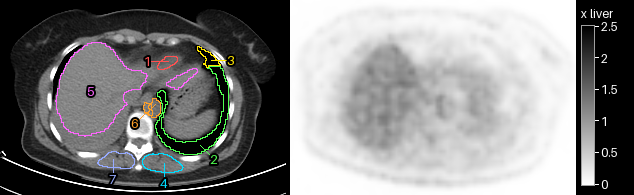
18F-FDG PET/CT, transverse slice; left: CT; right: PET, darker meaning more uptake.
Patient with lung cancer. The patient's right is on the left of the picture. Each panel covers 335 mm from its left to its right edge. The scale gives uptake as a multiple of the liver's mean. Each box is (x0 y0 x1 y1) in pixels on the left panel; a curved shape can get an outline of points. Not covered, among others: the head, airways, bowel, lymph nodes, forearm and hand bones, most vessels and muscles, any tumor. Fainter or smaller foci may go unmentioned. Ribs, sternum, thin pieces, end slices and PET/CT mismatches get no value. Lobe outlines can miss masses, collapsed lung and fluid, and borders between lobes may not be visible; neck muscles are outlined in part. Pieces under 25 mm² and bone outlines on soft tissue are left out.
Lower chest and upper abdomen.
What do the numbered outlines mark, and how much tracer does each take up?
1: right ventricle
2: left lower lobe
3: left upper lobe
4: left deep back muscles, mean uptake 0.4 times the liver's
5: liver, here 1.0 times the whole liver's mean
6: aorta
7: right deep back muscles, mean uptake 0.5 times the liver's
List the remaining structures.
Right lower lobe: (55 59 65 83)
Spleen: (165 110 214 138)
Stomach: (170 72 210 118)
Inferior vena cava: (124 90 140 103)
Vertebrae (parts of three levels): (132 113 150 125) and (127 119 151 138) and (128 142 134 146) and (143 143 150 146) and (125 146 151 159) and (136 165 140 169)
Right ribs: (63 43 77 55) and (50 67 56 80) and (47 93 50 109) and (50 123 60 140) and (78 152 97 156)
Left ribs: (214 52 225 65) and (227 76 232 90) and (229 103 233 117) and (214 132 226 148) and (181 156 200 160)